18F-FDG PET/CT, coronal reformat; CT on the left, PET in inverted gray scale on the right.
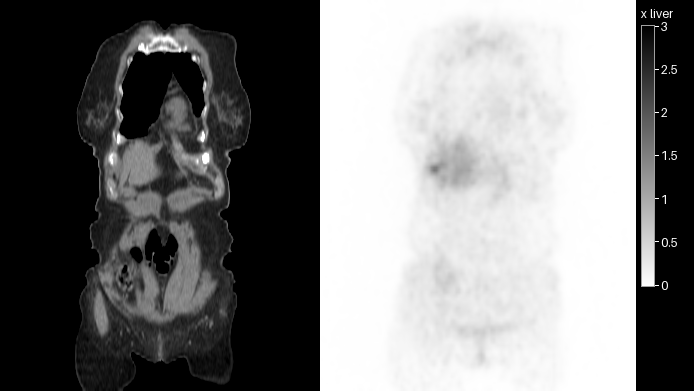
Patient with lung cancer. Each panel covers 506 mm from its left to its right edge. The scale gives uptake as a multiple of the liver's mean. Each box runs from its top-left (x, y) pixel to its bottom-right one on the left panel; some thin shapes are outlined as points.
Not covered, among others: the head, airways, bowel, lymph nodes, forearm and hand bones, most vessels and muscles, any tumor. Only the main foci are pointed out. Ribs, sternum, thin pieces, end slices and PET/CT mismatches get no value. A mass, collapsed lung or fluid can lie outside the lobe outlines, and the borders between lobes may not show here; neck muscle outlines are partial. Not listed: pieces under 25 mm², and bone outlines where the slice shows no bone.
The plane lies in the front part of the trunk.
| Structure | Location | Uptake |
|---|---|---|
| liver | (119, 141) to (161, 184) and (176, 169) to (186, 177) | mean uptake on this slice 0.9 times the whole liver's mean |
| right middle lobe | (121, 94) to (161, 137) | mean uptake 0.2 times the liver's |
| left upper lobe | (166, 53) to (204, 115) | mean uptake 0.2 times the liver's |
| right upper lobe | (122, 53) to (170, 93) | mean uptake 0.2 times the liver's |
| right ventricle | (168, 97) to (188, 130) | - |
| sternum | (146, 34) to (180, 52) | - |
| right ribs | (128, 59) to (131, 65) and (119, 88) to (123, 93) and (118, 113) to (122, 118) and (113, 135) to (118, 140) and (110, 153) to (112, 162) | - |
| left ribs | (203, 81) to (205, 90) and (202, 106) to (205, 115) and (202, 131) to (207, 140) | - |